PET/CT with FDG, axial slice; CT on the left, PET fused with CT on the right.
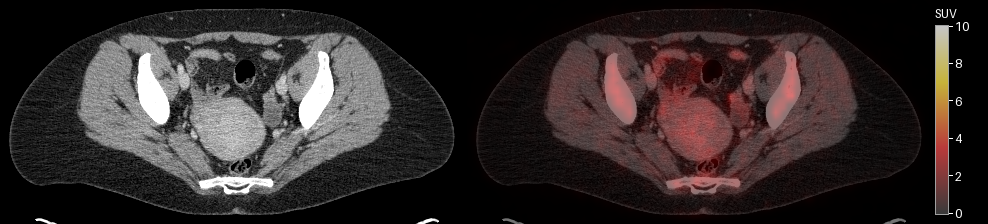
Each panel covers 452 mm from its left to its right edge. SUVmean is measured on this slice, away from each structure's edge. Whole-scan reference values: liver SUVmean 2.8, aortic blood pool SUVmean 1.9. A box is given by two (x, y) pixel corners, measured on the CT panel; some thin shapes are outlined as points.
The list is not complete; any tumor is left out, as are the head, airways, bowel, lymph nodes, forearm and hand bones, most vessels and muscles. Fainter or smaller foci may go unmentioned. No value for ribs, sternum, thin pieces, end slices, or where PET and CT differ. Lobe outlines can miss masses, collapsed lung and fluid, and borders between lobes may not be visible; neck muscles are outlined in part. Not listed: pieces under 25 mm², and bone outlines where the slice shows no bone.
Pelvic level.
[{"structure": "left external iliac artery", "location": "(280, 74)-(285, 79)"}, {"structure": "right external iliac artery", "location": "(177, 63)-(182, 73)"}, {"structure": "left external iliac vein", "location": "(276, 79)-(287, 93)"}, {"structure": "right external iliac vein", "location": "(179, 72)-(189, 88)"}, {"structure": "left gluteus maximus", "location": "outline (374, 119) (379, 120) (379, 130) (369, 141) (330, 156) (292, 181) (280, 181) (286, 166) (314, 143) (334, 132)", "uptake": "SUVmean 0.6"}, {"structure": "right gluteus maximus", "location": "outline (85, 114) (165, 146) (189, 166) (196, 187) (185, 184) (169, 170) (135, 153) (97, 141) (89, 135)", "uptake": "SUVmean 0.6"}, {"structure": "left gluteus medius", "location": "(317, 46)-(386, 135)", "uptake": "SUVmean 0.7"}, {"structure": "right gluteus medius", "location": "(80, 54)-(125, 124)", "uptake": "SUVmean 0.8"}, {"structure": "left gluteus minimus", "location": "(328, 49)-(350, 111)", "uptake": "SUVmean 0.6"}, {"structure": "right gluteus minimus", "location": "(113, 56)-(147, 119)", "uptake": "SUVmean 0.7"}, {"structure": "left iliopsoas", "location": "(288, 36)-(330, 96)", "uptake": "SUVmean 0.8"}, {"structure": "right iliopsoas", "location": "(133, 39)-(176, 95)", "uptake": "SUVmean 0.7"}, {"structure": "left ilium", "location": "(299, 51)-(332, 128)", "uptake": "SUVmean 1.9"}, {"structure": "right ilium", "location": "(137, 54)-(169, 122)", "uptake": "SUVmean 2.0"}, {"structure": "sacrum", "location": "(199, 177)-(272, 193)", "uptake": "SUVmean 1.6"}]